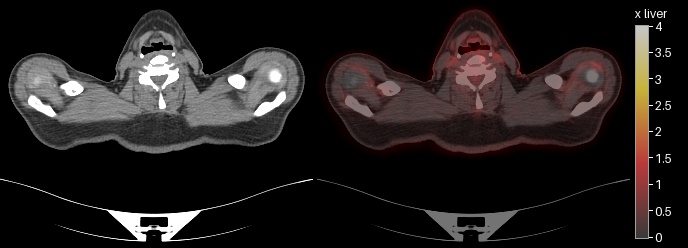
PET/CT with FDG, transverse slice; CT on the left, PET fused with CT on the right.
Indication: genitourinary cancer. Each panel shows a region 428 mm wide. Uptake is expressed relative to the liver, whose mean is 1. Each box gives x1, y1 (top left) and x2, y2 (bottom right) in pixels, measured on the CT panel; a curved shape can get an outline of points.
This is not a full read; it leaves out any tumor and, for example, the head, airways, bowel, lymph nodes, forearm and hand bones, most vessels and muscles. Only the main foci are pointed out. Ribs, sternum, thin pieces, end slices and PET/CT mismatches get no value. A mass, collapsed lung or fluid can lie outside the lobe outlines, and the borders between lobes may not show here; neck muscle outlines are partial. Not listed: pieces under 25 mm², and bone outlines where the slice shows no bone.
Level of the middle cervical spine.
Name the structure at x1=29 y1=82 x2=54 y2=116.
Right scapula, about 0.2 x liver.
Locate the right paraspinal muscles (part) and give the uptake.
At x1=137 y1=93 x2=152 y2=108; about 0.3 x liver.
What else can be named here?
Left humerus: x1=266 y1=67 x2=282 y2=86; about 0.1 x liver
Left scapula: outline 280,85 284,92 284,99 270,110 255,115 261,104 271,102 276,97 276,87; about 0.3 x liver
Right clavicle: x1=59 y1=81 x2=82 y2=95; about 0.3 x liver
Left clavicle: x1=228 y1=75 x2=247 y2=88; about 0.2 x liver
Left paraspinal muscles (part): x1=166 y1=89 x2=180 y2=108; about 0.2 x liver
Right humerus: x1=32 y1=75 x2=44 y2=87
Cervical vertebrae (parts of three levels): x1=153 y1=59 x2=163 y2=62 and x1=139 y1=63 x2=178 y2=90 and x1=159 y1=96 x2=165 y2=107; about 0.5 x liver